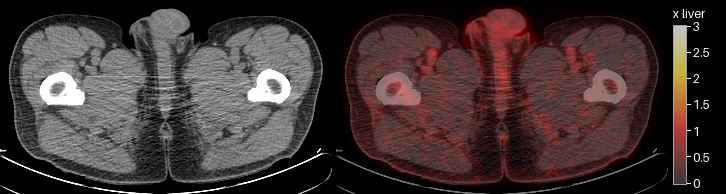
18F-FDG PET/CT, axial view; CT on the left, PET fused with CT on the right.
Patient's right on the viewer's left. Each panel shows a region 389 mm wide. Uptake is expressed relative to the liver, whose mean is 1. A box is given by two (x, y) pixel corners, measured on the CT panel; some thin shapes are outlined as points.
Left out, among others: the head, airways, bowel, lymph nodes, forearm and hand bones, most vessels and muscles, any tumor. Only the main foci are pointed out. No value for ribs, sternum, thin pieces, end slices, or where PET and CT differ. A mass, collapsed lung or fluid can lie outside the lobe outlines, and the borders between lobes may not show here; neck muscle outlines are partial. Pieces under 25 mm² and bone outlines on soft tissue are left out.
Level of the upper thighs, below the pelvic bones.
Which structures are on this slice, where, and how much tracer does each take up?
[{"structure": "left gluteus maximus", "location": "(204, 113)-(292, 168)", "uptake": "about 0.2 x liver"}, {"structure": "right gluteus maximus", "location": "(38, 116)-(131, 170)", "uptake": "about 0.3 x liver"}, {"structure": "left femur", "location": "(248, 69)-(290, 103)", "uptake": "about 0.3 x liver"}, {"structure": "right femur", "location": "(39, 72)-(84, 105)", "uptake": "about 0.5 x liver"}]